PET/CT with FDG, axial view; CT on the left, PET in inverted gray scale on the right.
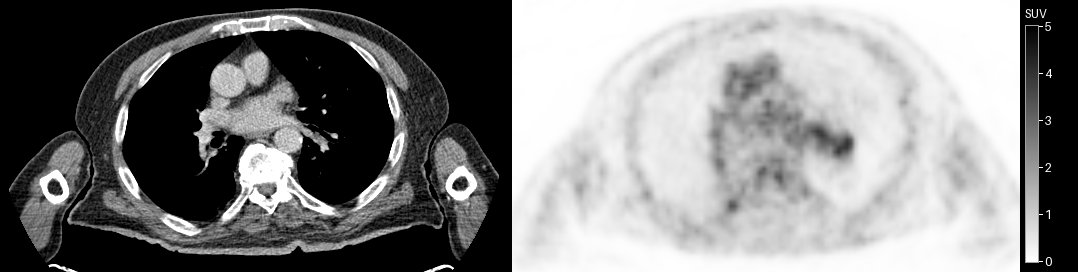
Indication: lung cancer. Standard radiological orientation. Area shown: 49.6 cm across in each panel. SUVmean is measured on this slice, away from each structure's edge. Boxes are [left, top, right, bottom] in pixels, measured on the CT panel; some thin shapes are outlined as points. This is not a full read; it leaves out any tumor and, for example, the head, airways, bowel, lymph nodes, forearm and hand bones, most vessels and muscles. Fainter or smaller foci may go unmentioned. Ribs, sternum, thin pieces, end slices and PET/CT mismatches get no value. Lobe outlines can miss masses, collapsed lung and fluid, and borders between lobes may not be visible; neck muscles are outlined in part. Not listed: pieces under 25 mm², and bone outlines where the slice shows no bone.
The slice passes through the chest.
The left lower lobe is at [297, 116, 392, 203], SUVmean 0.5. Right lower lobe [123, 136, 243, 220]: SUVmean 0.7. The right middle lobe is at [125, 102, 204, 146], SUVmean 0.5. The left upper lobe is at [253, 31, 390, 130], SUVmean 0.6. Right upper lobe, outline 233,36 243,38 210,70 206,101 186,106 153,104 128,121 131,100 168,59 188,48, SUVmean 0.5. Left atrium, [233, 94, 278, 130], SUVmean 2.4. The aorta is at [210, 64, 244, 96] and [274, 127, 301, 152], SUVmean 2.5. The pulmonary artery is at [242, 53, 267, 83] and [205, 125, 212, 130], SUVmean 2.3. Left deep back muscles, [277, 204, 312, 224], SUVmean 0.9. The right deep back muscles are at [236, 207, 267, 227], SUVmean 1.0. Left humerus [446, 166, 476, 200]: SUVmean 1.0. Right humerus [40, 170, 68, 203]: SUVmean 0.8. Sternum at [236, 16, 273, 32]. Vertebrae (parts of two levels) [239, 144, 290, 184] and [273, 184, 290, 196] and [250, 191, 264, 198] and [250, 194, 289, 212]: SUVmean 1.9. The right ribs are at [139, 54, 167, 86] and [116, 110, 127, 143] and [120, 168, 139, 198] and outline 242,184 249,187 249,193 238,211 224,220 223,215 241,194 and [163, 216, 199, 235]. The left ribs are at [351, 44, 378, 69] and [387, 90, 398, 118] and [390, 134, 403, 166] and outline 382,177 384,184 381,189 367,203 354,210 359,203 359,196 373,182 and outline 289,177 305,193 330,208 330,212 320,212 305,205 290,191 287,183.
There is a focus of increased uptake in the left lung field (peak SUV 4.0 in this picture), at [326, 141, 336, 152].